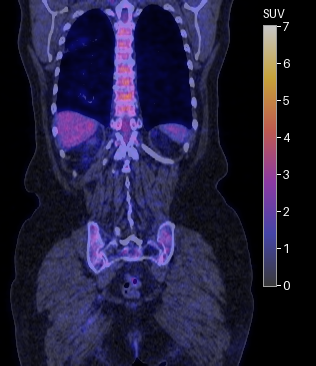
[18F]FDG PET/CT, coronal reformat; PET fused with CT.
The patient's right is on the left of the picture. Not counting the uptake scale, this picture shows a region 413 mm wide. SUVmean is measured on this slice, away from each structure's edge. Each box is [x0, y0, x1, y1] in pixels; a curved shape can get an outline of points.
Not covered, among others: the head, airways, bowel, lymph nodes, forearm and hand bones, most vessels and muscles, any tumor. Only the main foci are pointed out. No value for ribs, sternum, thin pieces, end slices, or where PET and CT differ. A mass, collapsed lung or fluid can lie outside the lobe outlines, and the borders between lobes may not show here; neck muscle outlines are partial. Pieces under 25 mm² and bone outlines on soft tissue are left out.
The plane lies in the back part of the trunk.
Right kidney at [88, 139, 96, 145]. The liver is at [56, 113, 97, 147], SUVmean 2.4. Left lower lobe [135, 26, 190, 129]: SUVmean 0.5, well below the liver. Right lower lobe [57, 34, 113, 125]: SUVmean 0.7, well below the liver. Left upper lobe [137, 6, 180, 38]: SUVmean 0.4, well below the liver. Right upper lobe [68, 9, 111, 42]: SUVmean 0.6, well below the liver. Spleen, [160, 122, 187, 144], SUVmean 1.9, below the liver. Left deep back muscles [131, 156, 170, 234] and [128, 0, 137, 3]: SUVmean 0.7. Right deep back muscles, [89, 171, 126, 235] and [107, 0, 119, 7], SUVmean 0.6. Left gluteus maximus, [158, 227, 225, 361], SUVmean 0.5. Right gluteus maximus, [38, 238, 105, 365], SUVmean 0.6. The right gluteus medius is at [72, 225, 86, 252], SUVmean 0.6. Left ilium, [157, 220, 173, 264], SUVmean 1.8. Right ilium, [86, 221, 105, 271], SUVmean 1.9. Sacrum [100, 235, 160, 266]: SUVmean 1.3. The left scapula is at outline 201,0 206,1 196,15 200,44 198,55 195,57 198,48 198,36 194,23 194,13 192,10 186,8 185,4 195,8. Right scapula at outline 42,0 45,0 51,11 56,11 57,9 61,11 66,8 61,14 58,12 53,17 53,27 48,47 50,59 48,59 47,45 51,29 51,15. Vertebrae (parts of 16 levels) [115, 0, 133, 8] and [115, 9, 120, 18] and [127, 9, 132, 23] and [117, 21, 122, 23] and [115, 24, 131, 38] and [115, 38, 131, 50] and [114, 51, 133, 61] and [114, 62, 133, 74] and [112, 75, 133, 87] and [114, 88, 135, 102] and [115, 103, 134, 115] and [115, 118, 121, 129] and [130, 118, 135, 129] and [114, 131, 138, 159] and [113, 148, 118, 159] and [135, 148, 138, 159] and [103, 158, 107, 164] and [122, 160, 129, 172] and [125, 178, 129, 187] and [127, 191, 129, 204] and [127, 206, 130, 219] and [130, 220, 132, 228]: SUVmean 2.9. Right ribs: [106, 9, 113, 14] and [73, 11, 82, 18] and [64, 23, 69, 29] and [114, 23, 116, 29] and [59, 38, 63, 44] and [56, 53, 61, 59] and [55, 68, 58, 76] and [53, 84, 56, 95] and [51, 103, 55, 113] and [111, 120, 113, 129] and [52, 126, 56, 136] and [106, 139, 111, 147] and [60, 150, 63, 157] and [72, 171, 75, 175]. Left ribs: [164, 4, 173, 10] and [134, 9, 140, 16] and [175, 17, 181, 23] and [180, 30, 185, 37] and [184, 45, 189, 52] and [188, 60, 192, 70] and [190, 79, 193, 87] and [191, 98, 195, 108] and [193, 118, 196, 129] and [136, 118, 141, 129] and [184, 143, 188, 151] and outline 142,145 150,148 164,160 173,160 173,162 162,162 161,160 154,159 151,155 149,155 147,151 143,149.